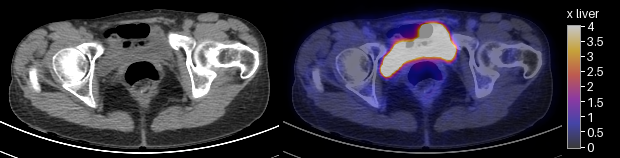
FDG PET/CT, transverse slice; left: CT; right: fused PET/CT.
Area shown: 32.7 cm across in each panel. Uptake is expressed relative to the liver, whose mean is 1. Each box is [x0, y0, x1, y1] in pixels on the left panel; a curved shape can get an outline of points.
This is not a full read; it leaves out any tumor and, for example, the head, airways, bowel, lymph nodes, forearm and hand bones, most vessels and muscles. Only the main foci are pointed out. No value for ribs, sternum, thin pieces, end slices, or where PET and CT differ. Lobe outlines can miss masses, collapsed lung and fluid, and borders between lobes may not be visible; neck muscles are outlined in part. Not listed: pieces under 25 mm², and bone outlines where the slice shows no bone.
Pelvic level.
Structures:
Urinary bladder: [153, 46, 170, 60] and [111, 54, 120, 62]; peak above 4 times the liver's mean, the top of the scale
Left femoral artery: [185, 20, 192, 26]
Right external iliac or femoral artery: [79, 28, 85, 34]
Left femoral vein: [183, 24, 189, 32]
Right external iliac or femoral vein: [85, 33, 93, 40]
Left gluteus maximus: [154, 84, 241, 131]; mean uptake 0.3 times the liver's
Right gluteus maximus: [26, 90, 130, 130]; mean uptake 0.3 times the liver's
Right gluteus medius: [14, 42, 32, 84]; mean uptake 0.3 times the liver's
Right gluteus minimus: [34, 51, 41, 77]
Left iliopsoas: [195, 22, 225, 39]; mean uptake 0.3 times the liver's
Right iliopsoas: [56, 24, 83, 43]; mean uptake 0.5 times the liver's
Left acetabulum, superior pubic ramus and ischium: outline 171,34 192,39 195,42 191,51 192,61 215,73 207,91 199,97 192,95 186,54 182,49 175,49 171,45; mean uptake 0.5 times the liver's
Right acetabulum, superior pubic ramus and ischium: [63, 43, 102, 106]; mean uptake 0.5 times the liver's
Left femur: [194, 41, 258, 78]; mean uptake 0.3 times the liver's
Right femur: [52, 47, 85, 82] and [32, 73, 37, 88]; mean uptake 0.2 times the liver's
Increased uptake in or close to the urinary bladder lies at [97, 22, 173, 77]; peak above 4 times the liver's mean, the top of the scale.